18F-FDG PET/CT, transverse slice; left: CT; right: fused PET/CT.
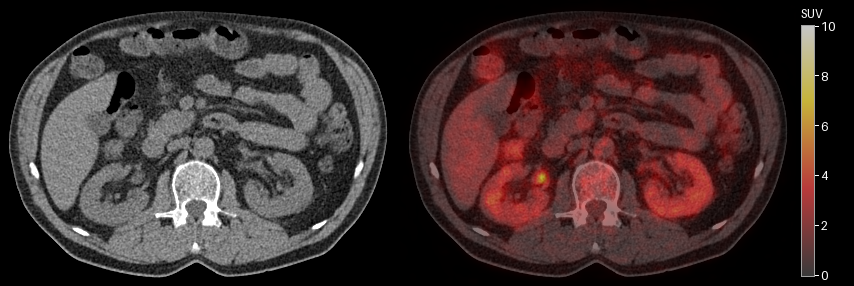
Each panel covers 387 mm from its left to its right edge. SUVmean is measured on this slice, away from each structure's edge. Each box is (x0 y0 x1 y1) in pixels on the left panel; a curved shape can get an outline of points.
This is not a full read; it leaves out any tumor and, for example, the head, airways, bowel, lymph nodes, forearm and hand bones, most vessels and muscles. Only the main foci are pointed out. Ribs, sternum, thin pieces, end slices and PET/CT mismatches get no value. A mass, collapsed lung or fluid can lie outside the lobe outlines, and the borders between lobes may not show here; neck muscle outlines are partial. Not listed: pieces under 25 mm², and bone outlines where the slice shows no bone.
Abdomen.
Gallbladder (87 111 109 133): mean SUV 1.0. Left kidney (244 153 312 216): mean SUV 3.6. Right kidney, (80 163 147 224), mean SUV 3.1. The liver is at (40 73 116 210), mean SUV 1.9. The pancreas is at (151 109 193 135), mean SUV 1.6. The stomach with its contents is at (162 83 170 88). Aorta, (194 136 213 156), mean SUV 2.2. IVC at (167 139 184 150). The left paraspinal muscles are at (205 217 283 261), mean SUV 0.7. Right paraspinal muscles, (114 222 190 259), mean SUV 0.8. Left psoas muscle (222 173 236 205): mean SUV 0.9. The right psoas muscle is at (156 174 169 207), mean SUV 1.0. Vertebrae (parts of two levels) (156 160 223 225) and (204 217 212 224): mean SUV 2.4. Right ribs at (30 163 38 176) and (73 228 87 235). Left ribs at (354 162 363 175) and (313 220 326 227).
Increased uptake in or close to the right kidney lies at (87 192 100 205) and (136 172 147 183); highest among them: SUV up to 7.5 here.